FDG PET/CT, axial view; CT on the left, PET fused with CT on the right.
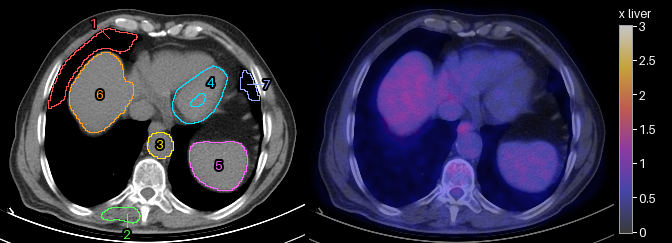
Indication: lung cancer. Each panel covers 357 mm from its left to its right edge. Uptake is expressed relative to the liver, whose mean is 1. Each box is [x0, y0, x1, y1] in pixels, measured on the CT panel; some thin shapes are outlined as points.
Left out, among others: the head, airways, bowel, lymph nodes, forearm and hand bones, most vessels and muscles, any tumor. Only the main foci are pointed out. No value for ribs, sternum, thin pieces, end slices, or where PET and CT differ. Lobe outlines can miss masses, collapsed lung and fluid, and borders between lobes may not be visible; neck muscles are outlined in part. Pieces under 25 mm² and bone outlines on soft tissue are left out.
Lower chest and upper abdomen.
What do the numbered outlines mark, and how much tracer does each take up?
1: right middle lobe, mean uptake 0.2 times the liver's
2: right deep back muscles, mean uptake 0.4 times the liver's
3: aorta, mean uptake 0.7 times the liver's
4: myocardium
5: spleen, mean uptake 0.8 times the liver's
6: liver, mean uptake on this slice 1.0 times the whole liver's mean
7: left upper lobe
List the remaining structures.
Left lower lobe: outline 196,124 198,128 189,138 186,148 187,171 194,182 211,192 230,193 241,188 252,175 242,194 232,203 220,208 193,208 176,197 171,185 169,165 174,153 172,129 and [252, 101, 261, 123]; mean uptake 0.4 times the liver's
Right lower lobe: [44, 100, 148, 205]; mean uptake 0.4 times the liver's
Right atrium: [134, 74, 162, 104]
Left ventricle: [191, 94, 204, 105]
Right ventricle: [145, 51, 212, 93]; mean uptake 0.6 times the liver's
Inferior vena cava: [129, 101, 152, 121]
Left deep back muscles: [149, 209, 191, 225]; mean uptake 0.4 times the liver's
Vertebrae (parts of two levels): [125, 159, 171, 212] and [140, 206, 148, 220]; mean uptake 0.8 times the liver's
Right ribs: [44, 65, 59, 96] and [38, 117, 44, 142] and [41, 159, 54, 191] and [110, 185, 132, 204] and [71, 205, 92, 214]
Left ribs: [252, 68, 265, 95] and [263, 114, 270, 138] and [256, 153, 266, 178] and [165, 190, 190, 212] and outline 239,199 241,199 241,204 234,210 216,219 209,217